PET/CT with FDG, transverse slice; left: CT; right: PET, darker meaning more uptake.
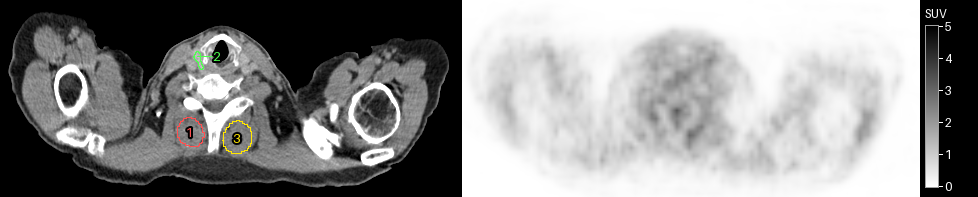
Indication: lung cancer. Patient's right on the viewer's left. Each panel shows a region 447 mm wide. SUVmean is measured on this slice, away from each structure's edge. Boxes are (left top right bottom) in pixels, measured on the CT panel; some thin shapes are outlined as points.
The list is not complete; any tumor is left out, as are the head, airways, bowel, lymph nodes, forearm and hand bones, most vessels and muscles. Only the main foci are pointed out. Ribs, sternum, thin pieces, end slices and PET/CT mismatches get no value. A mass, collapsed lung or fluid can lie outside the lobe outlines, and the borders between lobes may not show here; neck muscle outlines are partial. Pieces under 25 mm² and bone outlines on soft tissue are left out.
Level of the lower cervical spine.
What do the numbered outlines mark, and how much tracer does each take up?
1: right paraspinal muscles (part), mean SUV 1.4
2: right lobe of the thyroid
3: left paraspinal muscles (part), mean SUV 1.8
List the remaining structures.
Left lobe of the thyroid: (240 54 248 65)
Left clavicle: (303 118 342 158); mean SUV 0.7
Right clavicle: (88 135 105 152)
Left humerus: (348 82 399 144); mean SUV 0.4
Right humerus: (54 64 87 118); mean SUV 0.5
Left scapula: (361 147 392 165) and (330 105 337 120); mean SUV 0.6
Right scapula: (57 125 91 146); mean SUV 0.4
Cervical vertebrae (parts of two levels): (183 75 241 97) and outline 240,97 248,98 250,105 231,114 222,123 218,150 208,151 209,127 203,111 219,114 226,104 and (183 98 201 108); mean SUV 1.9